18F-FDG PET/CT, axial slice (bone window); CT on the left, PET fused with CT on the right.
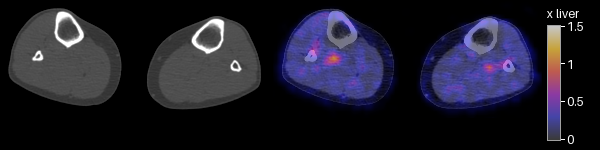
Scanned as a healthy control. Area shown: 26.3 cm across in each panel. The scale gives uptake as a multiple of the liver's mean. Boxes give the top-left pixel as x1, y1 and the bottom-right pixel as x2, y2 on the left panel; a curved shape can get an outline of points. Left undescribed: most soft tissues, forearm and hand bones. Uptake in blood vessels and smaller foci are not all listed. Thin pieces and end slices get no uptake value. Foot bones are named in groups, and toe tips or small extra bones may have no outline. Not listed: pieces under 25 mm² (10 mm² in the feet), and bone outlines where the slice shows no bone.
The slice passes through the lower legs.
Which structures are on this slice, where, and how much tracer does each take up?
[{"structure": "left fibula", "location": "x1=230 y1=60 x2=241 y2=72"}, {"structure": "right fibula", "location": "x1=32 y1=50 x2=43 y2=61"}, {"structure": "left tibia", "location": "x1=191 y1=18 x2=224 y2=54", "uptake": "about 0.1 x liver"}, {"structure": "right tibia", "location": "x1=54 y1=11 x2=83 y2=47", "uptake": "about 0.1 x liver"}]